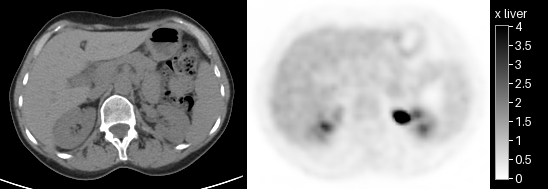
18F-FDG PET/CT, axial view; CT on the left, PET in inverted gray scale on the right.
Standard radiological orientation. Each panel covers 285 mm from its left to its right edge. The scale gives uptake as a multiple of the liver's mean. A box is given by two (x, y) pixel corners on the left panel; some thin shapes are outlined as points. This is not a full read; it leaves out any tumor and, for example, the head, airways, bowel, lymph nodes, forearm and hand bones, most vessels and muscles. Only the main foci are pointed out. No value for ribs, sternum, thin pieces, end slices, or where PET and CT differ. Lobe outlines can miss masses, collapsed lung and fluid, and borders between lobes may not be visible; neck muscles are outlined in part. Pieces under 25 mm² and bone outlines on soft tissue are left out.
The slice passes through the abdomen.
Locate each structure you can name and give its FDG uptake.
The gallbladder is at (69, 75)-(79, 83). Left kidney, (158, 105)-(188, 141), mean uptake 1.9 times the liver's. The right kidney is at (54, 107)-(94, 146), mean uptake 1.4 times the liver's. Liver outline (150, 28) (153, 30) (133, 50) (120, 57) (90, 60) (79, 73) (68, 79) (72, 86) (88, 87) (88, 95) (54, 124) (53, 136) (56, 144) (53, 149) (35, 137) (27, 124) (23, 101) (31, 70) (46, 43) (64, 29) (139, 32): mean uptake on this slice 1.0 times the whole liver's mean. Pancreas outline (132, 52) (140, 52) (156, 63) (147, 85) (142, 82) (139, 66) (129, 62) (117, 63) (108, 74) (98, 72) (100, 65) (120, 60): mean uptake 0.8 times the liver's. The spleen is at (186, 61)-(220, 140), mean uptake 0.7 times the liver's. The stomach is at (145, 27)-(181, 59), mean uptake 0.6 times the liver's. Aorta (114, 75)-(131, 94): mean uptake 0.7 times the liver's. Inferior vena cava at (89, 81)-(108, 99). Left deep back muscles (129, 138)-(173, 165): mean uptake 0.3 times the liver's. Right deep back muscles (71, 144)-(116, 168): mean uptake 0.3 times the liver's. Vertebrae (parts of two levels), (100, 96)-(137, 138) and (108, 135)-(133, 159), mean uptake 0.8 times the liver's. Right ribs: (23, 74)-(27, 83) and (19, 96)-(21, 105) and (26, 129)-(35, 142) and (57, 154)-(69, 157). Left ribs at (215, 68)-(219, 76) and (221, 85)-(223, 94) and (211, 120)-(219, 132) and (177, 145)-(187, 149).
On PET there is increased uptake at (145, 110)-(174, 124) and (172, 124)-(180, 133), in or next to the left kidney (highest among them: peak above 4 times the liver's mean, the top of the scale). Increased uptake in or close to the right kidney lies at (71, 121)-(84, 132); peak uptake 3.2 times the liver's mean.